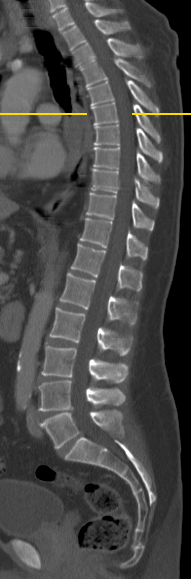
Sagittal CT along the spine; the yellow line, broken over the vertebra, marks the level of the next picture.
Level: T6.
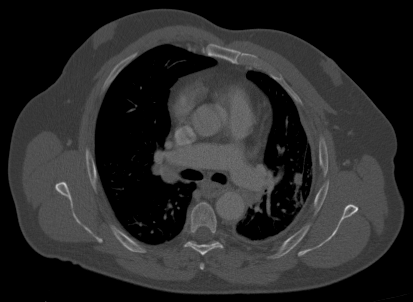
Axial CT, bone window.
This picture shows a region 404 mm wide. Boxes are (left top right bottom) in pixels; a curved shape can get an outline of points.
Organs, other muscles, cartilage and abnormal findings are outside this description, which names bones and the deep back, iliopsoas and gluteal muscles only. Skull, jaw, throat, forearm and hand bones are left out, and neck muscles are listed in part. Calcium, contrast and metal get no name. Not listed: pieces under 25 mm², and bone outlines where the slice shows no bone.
T6 vertebra at (190 203 215 231) and (184 242 221 254). Left 3rd rib at (277 76 300 101). Left 4th rib: (319 137 328 173). Left 5th rib at (315 178 328 211). The left 6th rib is at outline 309,223 308,230 294,247 278,258 270,258 281,250 287,239. Right 4th rib at (104 52 137 87). Right 5th rib at (85 149 95 188). Right 6th rib: (110 225 144 251). Sternum: (206 43 240 62). Left scapula: outline 348,204 356,206 357,210 340,223 335,233 321,245 299,254 302,250 318,245 333,232 344,208. Right scapula at outline 59,182 64,182 67,185 77,218 100,238 100,241 76,221 69,200 55,188 55,185. The left deep back muscles are at (207 251 240 270). The right deep back muscles are at (164 249 197 270).